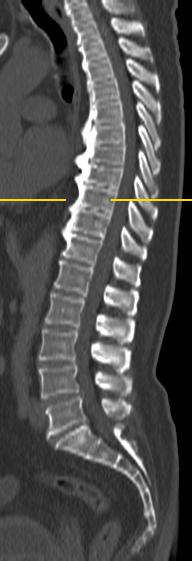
The yellow line on this side view shows where the following axial slice lies.
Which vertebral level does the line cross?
The line crosses the T10 vertebral body.
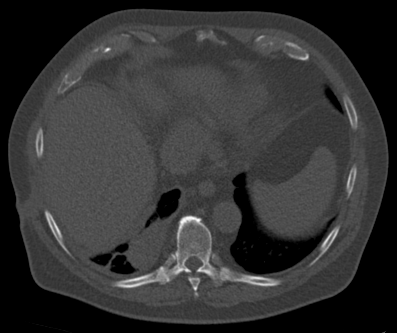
CT, axial slice, bone window.
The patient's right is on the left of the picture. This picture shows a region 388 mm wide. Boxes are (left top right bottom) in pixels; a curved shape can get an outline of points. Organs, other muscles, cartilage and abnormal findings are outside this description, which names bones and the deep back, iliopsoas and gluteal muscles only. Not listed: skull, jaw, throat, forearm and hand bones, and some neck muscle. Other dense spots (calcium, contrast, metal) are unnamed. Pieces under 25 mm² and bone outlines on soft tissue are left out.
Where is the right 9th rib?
At (46 211 70 254).
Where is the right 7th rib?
At (58 75 72 94).
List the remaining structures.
Left 9th rib: (310 227 338 265)
Left 8th rib: (346 168 355 198)
Left deep back muscles: (200 279 253 303)
Right deep back muscles: (137 277 190 301)
Left 7th rib: (343 96 356 130)
Part of T9: (188 276 199 289)
Left 10th rib: outline 213,254 223,266 238,274 279,282 265,286 227,279 220,266 212,261
T10 vertebra: (163 216 224 283)
Right 10th rib: outline 172,254 173,263 158,281 132,287 116,284 155,272
Right 8th rib: (36 128 43 158)